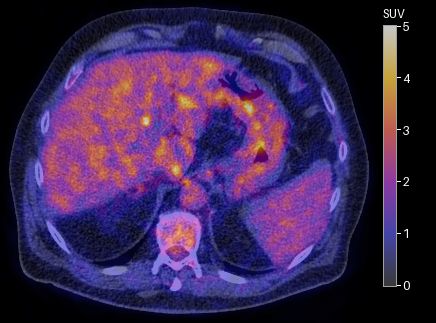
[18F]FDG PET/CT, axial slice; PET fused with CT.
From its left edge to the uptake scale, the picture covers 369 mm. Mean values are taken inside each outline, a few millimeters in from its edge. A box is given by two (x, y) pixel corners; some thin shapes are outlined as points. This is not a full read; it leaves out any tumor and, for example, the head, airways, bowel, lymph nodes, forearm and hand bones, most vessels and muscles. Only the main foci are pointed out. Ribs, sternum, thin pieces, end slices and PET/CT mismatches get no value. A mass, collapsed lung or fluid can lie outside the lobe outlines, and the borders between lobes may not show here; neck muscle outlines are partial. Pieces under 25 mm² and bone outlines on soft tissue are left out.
The slice passes through the abdomen.
Outlined structures:
Right adrenal gland: (135, 175)-(151, 197)
Liver: (44, 50)-(242, 214); SUVmean about 2.4
Left lower lobe: (226, 262)-(245, 272)
Right lower lobe: (104, 242)-(140, 265)
Spleen: (238, 159)-(331, 261); SUVmean about 1.9
Stomach: (209, 69)-(286, 198); SUVmean about 2.2; within 1 cm of its outline or inside it: peak over SUV 5, where the scale ends
Aorta: (180, 181)-(206, 209); SUVmean about 2.3
Inferior vena cava: (149, 164)-(168, 171)
Portal and splenic vein: (161, 107)-(172, 131)
Left deep back muscles: (181, 272)-(243, 295); SUVmean about 1.0
Right deep back muscles: (112, 267)-(169, 289); SUVmean about 1.0
Vertebrae (parts of two levels): (152, 212)-(202, 277) and (170, 278)-(180, 289); SUVmean about 2.5
Right ribs: (64, 70)-(78, 88) and (41, 112)-(48, 132) and (36, 162)-(42, 186) and (47, 222)-(69, 252) and (104, 267)-(126, 274)
Left ribs: (321, 89)-(334, 114) and (340, 142)-(346, 161) and (330, 189)-(339, 211) and (287, 247)-(311, 269) and (218, 270)-(245, 281)